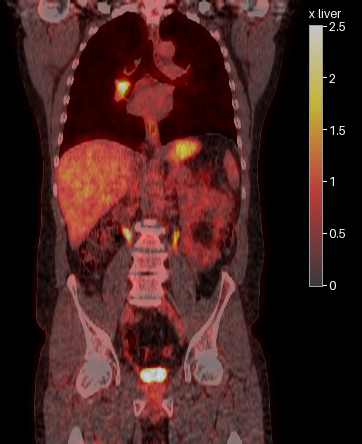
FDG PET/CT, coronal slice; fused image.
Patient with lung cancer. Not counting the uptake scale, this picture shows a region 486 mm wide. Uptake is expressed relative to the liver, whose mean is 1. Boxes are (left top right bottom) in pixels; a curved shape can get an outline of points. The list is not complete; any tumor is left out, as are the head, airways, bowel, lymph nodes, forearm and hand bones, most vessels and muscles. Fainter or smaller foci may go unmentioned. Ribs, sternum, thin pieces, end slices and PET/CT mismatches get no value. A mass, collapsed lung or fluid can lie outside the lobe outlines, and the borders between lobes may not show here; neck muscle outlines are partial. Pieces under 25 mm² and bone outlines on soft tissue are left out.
The plane lies in the middle of the trunk.
[{"structure": "left adrenal gland", "location": "(168 184 173 193)"}, {"structure": "urinary bladder", "location": "(138 369 166 384)", "uptake": "peak over 2.5 x liver, where the scale ends"}, {"structure": "liver", "location": "(57 141 140 249)", "uptake": "mean uptake on this slice 1.0 times the whole liver's mean"}, {"structure": "left lower lobe", "location": "(160 103 236 143)", "uptake": "mean uptake 0.2 times the liver's"}, {"structure": "right lower lobe", "location": "(59 97 144 155)", "uptake": "mean uptake 0.3 times the liver's"}, {"structure": "right middle lobe", "location": "(86 91 113 102)"}, {"structure": "left upper lobe", "location": "(160 13 232 112)", "uptake": "mean uptake 0.3 times the liver's"}, {"structure": "right upper lobe", "location": "(70 13 146 99)", "uptake": "mean uptake 0.3 times the liver's"}, {"structure": "pancreas", "location": "(170 163 194 183)", "uptake": "mean uptake 0.7 times the liver's"}, {"structure": "spleen", "location": "(223 150 239 190)", "uptake": "mean uptake 0.6 times the liver's"}, {"structure": "stomach", "location": "(161 141 176 162) and (186 138 200 152)"}, {"structure": "left atrium", "location": "(133 88 167 118)", "uptake": "mean uptake 0.7 times the liver's"}, {"structure": "aorta", "location": "(147 166 163 215) and (158 44 174 55)", "uptake": "mean uptake 0.7 times the liver's"}, {"structure": "left iliac vein", "location": "(174 319 184 340) and (158 300 172 315)", "uptake": "mean uptake 0.7 times the liver's"}, {"structure": "right iliac vein", "location": "(120 303 130 324)"}, {"structure": "inferior vena cava", "location": "(128 172 135 199)"}, {"structure": "pulmonary artery", "location": "(164 66 178 77) and (120 84 129 90)", "uptake": "mean uptake 0.7 times the liver's away from the focus"}, {"structure": "left gluteus medius", "location": "(228 294 248 362)", "uptake": "mean uptake 0.2 times the liver's"}, {"structure": "right gluteus medius", "location": "(49 291 71 374)", "uptake": "mean uptake 0.3 times the liver's"}, {"structure": "left gluteus minimus", "location": "(218 313 235 365)", "uptake": "mean uptake 0.2 times the liver's"}, {"structure": "right gluteus minimus", "location": "(70 310 85 365)", "uptake": "mean uptake 0.3 times the liver's"}, {"structure": "left iliopsoas", "location": "(168 247 219 337) and (215 391 222 402)", "uptake": "mean uptake 0.2 times the liver's"}, {"structure": "right iliopsoas", "location": "(78 244 129 334)", "uptake": "mean uptake 0.3 times the liver's"}, {"structure": "left ilium and acetabulum", "location": "outline 223,272 227,272 228,277 233,281 234,290 225,303 217,325 215,338 217,355 214,356 214,359 204,359 198,365 191,365 189,380 185,380 184,363 190,341 193,340 194,335 198,334 198,331 201,330 214,312 220,296", "uptake": "mean uptake 0.4 times the liver's"}, {"structure": "left pubic bone", "location": "(162 397 173 415)", "uptake": "mean uptake 0.4 times the liver's"}, {"structure": "right ilium and acetabulum", "location": "outline 70,275 73,275 77,299 85,315 95,325 98,325 109,338 118,363 119,384 116,384 116,375 112,371 108,371 104,365 89,365 86,359 86,335 84,334 84,328 72,294 67,287 67,278", "uptake": "mean uptake 0.4 times the liver's"}, {"structure": "right pubic bone", "location": "(133 400 144 415)"}, {"structure": "sacrum", "location": "(131 300 159 305)"}, {"structure": "left clavicle", "location": "(199 0 208 12)"}, {"structure": "right clavicle", "location": "(99 3 109 12)"}, {"structure": "left femur", "location": "(194 356 222 384) and (227 431 240 443)", "uptake": "mean uptake 0.2 times the liver's"}, {"structure": "right femur", "location": "(76 363 111 399) and (68 425 83 443)", "uptake": "mean uptake 0.2 times the liver's"}, {"structure": "left humerus", "location": "(245 0 267 18)", "uptake": "mean uptake 0.2 times the liver's"}, {"structure": "right humerus", "location": "(38 0 69 21)", "uptake": "mean uptake 0.2 times the liver's"}, {"structure": "right scapula", "location": "(80 0 85 5)"}, {"structure": "vertebrae (parts of six levels)", "location": "(144 0 166 5) and (145 6 162 21) and (144 219 154 224) and (135 228 163 249) and (130 253 166 271) and (129 275 165 296)", "uptake": "mean uptake 0.6 times the liver's"}, {"structure": "right ribs", "location": "(112 6 141 18) and (89 28 96 33) and (80 44 85 49) and (73 59 77 68) and (67 78 72 83) and (64 97 69 102) and (61 113 66 121) and (58 134 62 143) and (54 156 57 168) and (53 184 55 196)"}, {"structure": "left ribs", "location": "(166 9 169 12) and (188 13 198 24) and (211 31 218 40) and (220 47 226 55) and (225 63 229 71) and (229 81 234 90) and (232 100 237 108) and (234 119 239 127) and (237 138 241 149) and (241 159 244 168) and (242 188 244 196)"}]
Focal uptake at the edge of the pulmonary artery, at (117 81 126 93): peak over 2.5 x liver, where the scale ends.
There is increased uptake outside the named organs at (125 231 129 237) (peak over 2.5 x liver, where the scale ends).